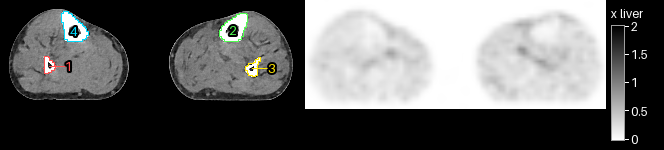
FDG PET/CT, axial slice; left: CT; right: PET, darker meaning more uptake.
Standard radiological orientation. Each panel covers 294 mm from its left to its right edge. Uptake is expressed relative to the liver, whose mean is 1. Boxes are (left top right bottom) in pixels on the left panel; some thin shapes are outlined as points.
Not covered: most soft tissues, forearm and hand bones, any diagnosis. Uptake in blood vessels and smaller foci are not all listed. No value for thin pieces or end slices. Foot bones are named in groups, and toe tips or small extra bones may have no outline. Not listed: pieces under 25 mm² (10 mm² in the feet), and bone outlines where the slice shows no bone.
The slice passes through the lower legs.
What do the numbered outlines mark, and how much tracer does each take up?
1: right fibula
2: left tibia, mean uptake 0.2 times the liver's
3: left fibula
4: right tibia, mean uptake 0.2 times the liver's